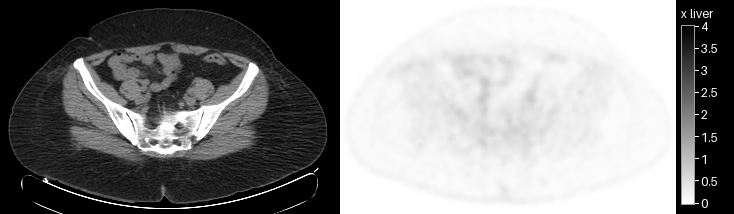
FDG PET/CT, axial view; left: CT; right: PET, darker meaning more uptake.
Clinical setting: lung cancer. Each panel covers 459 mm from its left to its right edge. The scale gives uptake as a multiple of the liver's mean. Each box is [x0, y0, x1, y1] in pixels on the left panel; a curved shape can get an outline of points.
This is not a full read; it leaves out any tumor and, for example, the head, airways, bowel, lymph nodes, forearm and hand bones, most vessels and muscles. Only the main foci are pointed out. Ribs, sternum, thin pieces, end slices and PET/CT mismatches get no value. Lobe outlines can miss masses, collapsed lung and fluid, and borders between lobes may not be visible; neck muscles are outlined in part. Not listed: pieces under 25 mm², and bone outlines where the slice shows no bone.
The slice passes through the pelvis.
Structures:
- Left iliac artery: [188, 88, 190, 93]
- Right iliac artery: [141, 86, 145, 91]
- Left iliac vein: [186, 97, 195, 105]
- Right iliac vein: [136, 96, 144, 103]
- Left gluteus maximus: [193, 127, 252, 158]; mean uptake 0.2 times the liver's
- Right gluteus maximus: [70, 126, 137, 159]; mean uptake 0.3 times the liver's
- Left gluteus medius: outline 259,79 263,79 266,85 265,103 261,111 251,119 213,133 214,125 233,106 252,92; mean uptake 0.3 times the liver's
- Right gluteus medius: [63, 76, 114, 130]; mean uptake 0.3 times the liver's
- Left gluteus minimus: [228, 91, 248, 107]
- Right gluteus minimus: outline 75,72 78,73 86,88 102,104 104,110 82,93 77,84
- Left iliopsoas: [191, 71, 245, 104]; mean uptake 0.3 times the liver's
- Right iliopsoas: [92, 73, 140, 104]; mean uptake 0.3 times the liver's
- Left ilium: outline 251,63 258,70 246,90 229,102 220,111 207,132 197,139 196,133 202,120 204,107 220,104 230,97 241,86; mean uptake 0.5 times the liver's
- Right ilium: outline 78,59 82,60 96,88 126,110 125,113 133,130 133,141 119,130 103,102 87,88 80,72 74,66; mean uptake 0.5 times the liver's
- Sacrum: [127, 110, 202, 154]; mean uptake 0.5 times the liver's